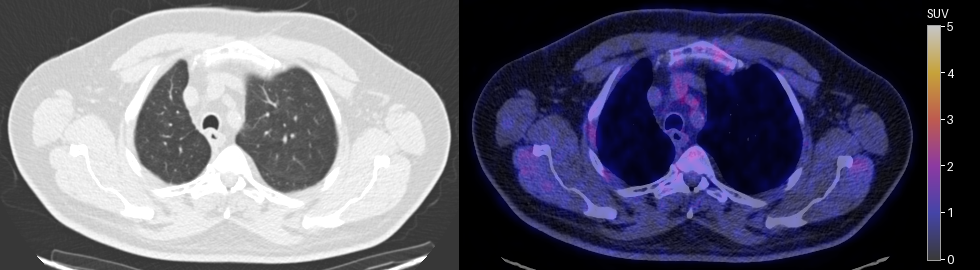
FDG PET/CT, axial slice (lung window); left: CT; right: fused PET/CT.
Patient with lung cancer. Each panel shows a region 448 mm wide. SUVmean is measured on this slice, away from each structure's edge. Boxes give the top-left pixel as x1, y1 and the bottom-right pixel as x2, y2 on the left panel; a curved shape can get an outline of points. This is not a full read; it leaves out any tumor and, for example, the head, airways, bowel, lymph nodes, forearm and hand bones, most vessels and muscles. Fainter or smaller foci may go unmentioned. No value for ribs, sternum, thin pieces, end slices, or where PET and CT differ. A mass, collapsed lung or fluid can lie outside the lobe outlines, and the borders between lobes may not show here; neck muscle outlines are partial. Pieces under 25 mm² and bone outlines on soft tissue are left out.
Thoracic level.
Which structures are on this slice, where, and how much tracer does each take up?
The left lower lobe is at x1=260 y1=172 x2=315 y2=192. Left upper lobe, x1=236 y1=67 x2=336 y2=182, SUVmean about 0.4. Right upper lobe, x1=134 y1=59 x2=210 y2=183, SUVmean about 0.4. The left deep back muscles are at x1=233 y1=195 x2=261 y2=219, SUVmean about 0.7. The right deep back muscles are at x1=190 y1=193 x2=223 y2=217, SUVmean about 0.7. The left scapula is at outline 378,155 387,156 388,165 380,167 368,191 342,211 340,224 303,225 305,216 333,213 350,199 358,197 372,178 374,159, SUVmean about 0.7. Right scapula, outline 73,144 86,146 91,170 102,186 112,187 134,205 149,206 153,210 152,216 123,214 121,199 97,184 88,170 85,157 71,154, SUVmean about 0.9. Sternum at x1=207 y1=42 x2=272 y2=69. Vertebrae (parts of two levels), x1=214 y1=146 x2=247 y2=172 and x1=193 y1=175 x2=226 y2=197 and x1=231 y1=178 x2=244 y2=191 and x1=245 y1=190 x2=263 y2=202 and x1=224 y1=209 x2=229 y2=217, SUVmean about 1.5. Right ribs at outline 150,73 149,82 142,93 138,109 135,115 127,120 125,113 and x1=127 y1=150 x2=141 y2=175 and outline 209,165 213,169 210,178 190,192 157,194 156,190 183,185 199,178. Left ribs: x1=313 y1=73 x2=340 y2=123 and x1=322 y1=169 x2=338 y2=189 and outline 248,171 251,178 258,184 301,203 291,206 265,197 246,178 245,174.